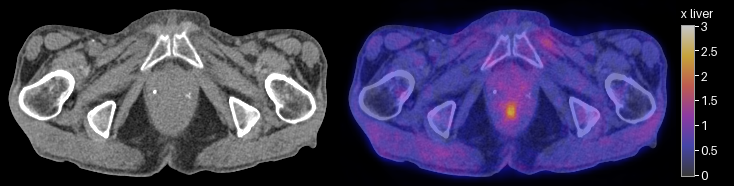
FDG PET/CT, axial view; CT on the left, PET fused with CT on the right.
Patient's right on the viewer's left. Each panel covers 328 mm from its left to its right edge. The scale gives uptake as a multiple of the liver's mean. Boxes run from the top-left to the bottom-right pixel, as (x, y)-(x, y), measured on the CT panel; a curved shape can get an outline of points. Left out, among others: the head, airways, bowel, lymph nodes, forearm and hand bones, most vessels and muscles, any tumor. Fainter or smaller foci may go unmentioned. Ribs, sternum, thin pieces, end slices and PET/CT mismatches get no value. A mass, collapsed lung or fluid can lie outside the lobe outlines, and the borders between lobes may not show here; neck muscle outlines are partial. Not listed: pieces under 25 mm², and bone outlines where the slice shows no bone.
Pelvic level.
Left gluteus maximus (200, 127)-(311, 166): about 0.7 x liver. Right gluteus maximus (24, 120)-(140, 166): about 0.9 x liver. Left iliopsoas muscle, (261, 50)-(286, 69), about 0.6 x liver. The right iliopsoas muscle is at (56, 50)-(82, 66), about 0.6 x liver. Left ischium, (229, 96)-(259, 137), about 0.8 x liver. Left pubis (173, 30)-(202, 69): about 0.8 x liver. The right ischium is at (87, 101)-(116, 137), about 0.7 x liver. Right pubis (141, 35)-(169, 71): about 0.8 x liver. The left femur is at (265, 73)-(315, 123), about 0.5 x liver. Right femur, (19, 69)-(74, 120), about 0.5 x liver.
Further areas of uptake in the abdomen or pelvis: (167, 107)-(173, 115); up to 2.5 x liver.